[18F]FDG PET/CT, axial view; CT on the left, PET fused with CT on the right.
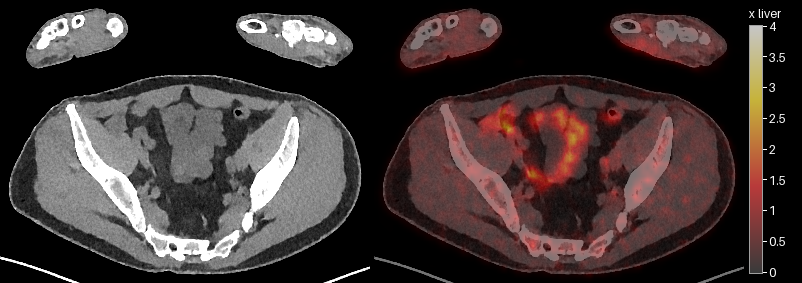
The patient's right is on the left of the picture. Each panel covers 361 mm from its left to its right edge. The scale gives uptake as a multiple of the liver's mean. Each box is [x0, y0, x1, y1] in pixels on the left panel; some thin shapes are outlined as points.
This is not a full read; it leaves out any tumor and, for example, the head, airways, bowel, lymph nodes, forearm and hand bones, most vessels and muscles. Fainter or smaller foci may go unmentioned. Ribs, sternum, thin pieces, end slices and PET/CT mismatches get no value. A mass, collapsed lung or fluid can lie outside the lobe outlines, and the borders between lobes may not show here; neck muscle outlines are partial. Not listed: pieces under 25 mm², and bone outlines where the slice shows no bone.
The slice passes through the pelvis.
Left iliac artery: [226, 152, 237, 163]. Right iliac artery: [134, 138, 142, 148]. Left iliac vein at [229, 152, 246, 168]. Right iliac vein at [138, 149, 148, 163]. Left gluteus maximus, outline 337,178 340,183 337,199 319,219 275,240 246,259 235,259 234,250 241,243 277,218 310,203, mean uptake 0.3 times the liver's. Right gluteus maximus outline 43,195 74,204 136,235 153,256 141,259 116,243 73,225 53,213 44,203: mean uptake 0.3 times the liver's. Left gluteus medius, outline 315,118 326,121 336,135 339,147 337,177 310,199 284,206 274,213 278,201 309,165, mean uptake 0.4 times the liver's. Right gluteus medius outline 46,124 54,127 57,152 63,165 84,186 111,204 109,213 41,192 38,185 38,135: mean uptake 0.4 times the liver's. Left gluteus minimus, [287, 118, 313, 183], mean uptake 0.3 times the liver's. Right gluteus minimus outline 61,117 68,121 69,137 77,159 99,188 93,188 80,179 64,160 57,139 57,121: mean uptake 0.4 times the liver's. Left iliopsoas [241, 106, 291, 166]: mean uptake 0.4 times the liver's. Right iliopsoas [86, 118, 139, 171]: mean uptake 0.4 times the liver's. Left ilium, [251, 117, 300, 207] and [244, 215, 250, 228], mean uptake 0.6 times the liver's. Right ilium, outline 69,105 74,108 98,156 121,172 134,189 143,218 140,231 133,227 129,215 110,199 79,161 67,110, mean uptake 0.6 times the liver's. Sacrum, [145, 228, 235, 260], mean uptake 0.7 times the liver's.
There is also increased uptake at [195, 134, 202, 143], [202, 124, 209, 133], [192, 154, 197, 160] and [155, 171, 161, 176] (highest among them: peak uptake 2.5 times the liver's mean), outside the named organs.